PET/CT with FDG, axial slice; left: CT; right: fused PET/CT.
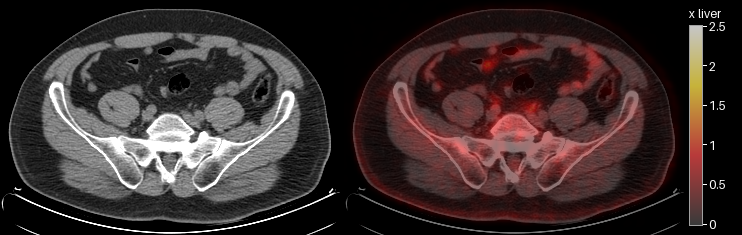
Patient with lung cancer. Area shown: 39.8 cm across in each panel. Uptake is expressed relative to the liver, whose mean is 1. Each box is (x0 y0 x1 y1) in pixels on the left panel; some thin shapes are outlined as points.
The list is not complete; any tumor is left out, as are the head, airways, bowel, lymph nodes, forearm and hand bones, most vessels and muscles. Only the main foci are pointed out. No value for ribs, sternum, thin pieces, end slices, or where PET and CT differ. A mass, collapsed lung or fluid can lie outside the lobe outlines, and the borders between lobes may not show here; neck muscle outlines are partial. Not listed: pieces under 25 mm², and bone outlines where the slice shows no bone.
Pelvic level.
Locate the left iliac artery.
At (195 110 203 119).
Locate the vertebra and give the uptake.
At (147 115 192 137); mean uptake 0.7 times the liver's.
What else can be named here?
Left iliacus: outline 276,102 274,117 266,129 242,139 228,136 229,132 245,124 256,123; mean uptake 0.2 times the liver's
Left gluteus maximus: (210 167 276 200); mean uptake 0.2 times the liver's
Left deep back muscles: (175 170 192 194); mean uptake 0.3 times the liver's
Left psoas: (204 98 241 128); mean uptake 0.3 times the liver's
Left ilium: outline 286,91 291,92 294,98 287,118 231,163 214,184 199,190 193,183 193,177 200,164 219,149 222,141 244,143 262,134 274,120 282,94; mean uptake 0.4 times the liver's
Right iliac vein: (141 107 154 120)
Left gluteus medius: outline 295,110 298,113 296,136 284,154 244,172 228,172 236,162 279,131; mean uptake 0.3 times the liver's
Right iliac artery: (149 105 154 109)
Right deep back muscles: (141 170 163 193); mean uptake 0.3 times the liver's
Right iliopsoas: (67 92 138 135); mean uptake 0.3 times the liver's
Sacrum: (118 133 220 181); mean uptake 0.4 times the liver's
Right gluteus medius: outline 44,105 50,108 70,133 104,159 109,167 107,171 99,171 82,164 49,143 42,126; mean uptake 0.3 times the liver's
Right gluteus maximus: (59 162 120 197); mean uptake 0.2 times the liver's
Right ilium: outline 54,82 62,85 67,110 82,129 95,137 116,138 118,146 133,160 141,174 141,180 134,188 123,184 103,154 61,117 49,93; mean uptake 0.4 times the liver's
Left iliac vein: (182 111 200 127)